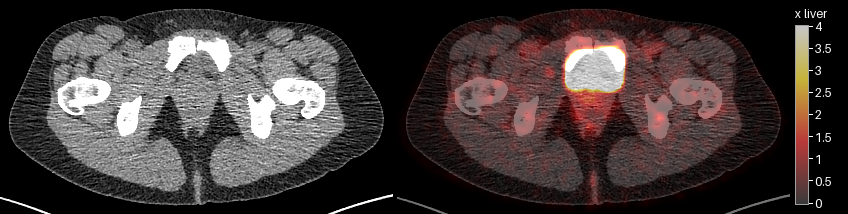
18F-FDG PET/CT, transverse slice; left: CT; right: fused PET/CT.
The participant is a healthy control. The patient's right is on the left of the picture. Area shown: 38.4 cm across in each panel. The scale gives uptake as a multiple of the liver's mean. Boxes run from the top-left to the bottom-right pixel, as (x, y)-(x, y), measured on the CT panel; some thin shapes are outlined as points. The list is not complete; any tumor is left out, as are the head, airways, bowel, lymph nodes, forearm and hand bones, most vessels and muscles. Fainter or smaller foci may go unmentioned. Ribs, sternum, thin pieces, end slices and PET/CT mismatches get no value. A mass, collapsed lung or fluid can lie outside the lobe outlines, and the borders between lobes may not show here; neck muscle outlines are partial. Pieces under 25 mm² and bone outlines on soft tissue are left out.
Pelvic level.
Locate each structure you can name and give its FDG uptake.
Urinary bladder (184, 53)-(214, 73): peak above 4 times the liver's mean, the top of the scale. Left femoral vein: (246, 43)-(256, 53). Right femoral vein at (131, 43)-(137, 47). Left gluteus maximus, (214, 111)-(341, 185), mean uptake 0.2 times the liver's. Right gluteus maximus (52, 115)-(181, 188): mean uptake 0.2 times the liver's. Left iliopsoas, (263, 48)-(294, 74), mean uptake 0.3 times the liver's. Right iliopsoas (97, 51)-(124, 73): mean uptake 0.3 times the liver's. Left ischium, (248, 95)-(274, 138), mean uptake 0.7 times the liver's. The left pubic bone is at (197, 39)-(230, 71), above 4 times the liver's mean, the top of the scale. The right ischium is at (117, 97)-(141, 136), mean uptake 0.6 times the liver's. The right pubic bone is at (166, 35)-(194, 71), mean uptake 3.0 times the liver's. Left femur, (272, 77)-(324, 118), mean uptake 0.5 times the liver's. Right femur (57, 77)-(110, 114): mean uptake 0.4 times the liver's.
On PET there is increased uptake at (168, 46)-(227, 92), in or next to the urinary bladder (peak above 4 times the liver's mean, the top of the scale). The bladder's uptake reaches beyond its CT outline.